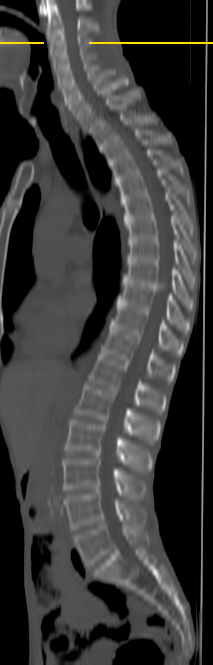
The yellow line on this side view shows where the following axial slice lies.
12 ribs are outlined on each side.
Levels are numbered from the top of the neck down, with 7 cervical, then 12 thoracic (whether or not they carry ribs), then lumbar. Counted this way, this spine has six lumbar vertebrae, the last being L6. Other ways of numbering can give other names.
The slice is at C3.
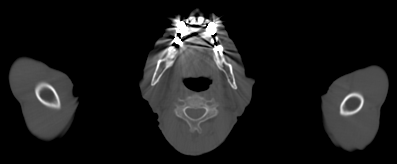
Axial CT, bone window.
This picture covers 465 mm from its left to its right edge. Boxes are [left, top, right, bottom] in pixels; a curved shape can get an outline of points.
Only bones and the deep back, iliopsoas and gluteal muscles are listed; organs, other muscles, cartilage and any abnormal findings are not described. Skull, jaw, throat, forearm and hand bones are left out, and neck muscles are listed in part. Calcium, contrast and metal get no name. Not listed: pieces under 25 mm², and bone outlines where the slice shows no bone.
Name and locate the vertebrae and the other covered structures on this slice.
C3 vertebra: [174, 95, 218, 132]. Left humerus: [339, 91, 363, 116]. Right humerus: [35, 81, 60, 109].